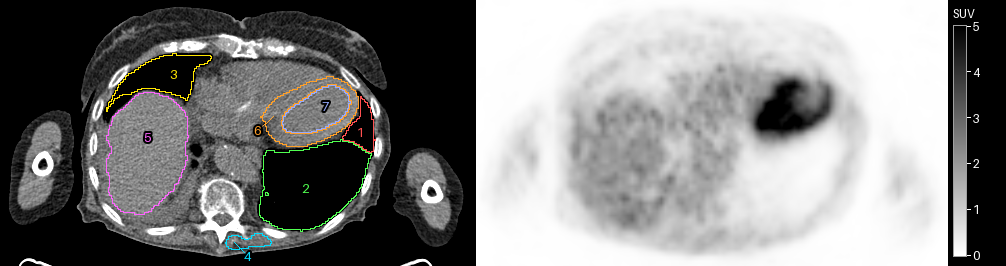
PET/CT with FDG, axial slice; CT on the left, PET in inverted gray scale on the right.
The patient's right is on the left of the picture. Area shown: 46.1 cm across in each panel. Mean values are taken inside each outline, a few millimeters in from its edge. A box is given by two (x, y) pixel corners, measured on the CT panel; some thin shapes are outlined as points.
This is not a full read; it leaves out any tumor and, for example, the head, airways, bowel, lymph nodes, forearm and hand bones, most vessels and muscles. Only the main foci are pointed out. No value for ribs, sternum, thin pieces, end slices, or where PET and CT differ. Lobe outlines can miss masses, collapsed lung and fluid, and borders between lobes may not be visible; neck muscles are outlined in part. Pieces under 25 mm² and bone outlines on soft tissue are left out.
Level of the lung bases and upper abdomen.
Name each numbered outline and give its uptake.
1: left upper lobe, SUVmean 0.7, well below the liver
2: left lower lobe, SUVmean 0.3, well below the liver
3: right middle lobe, SUVmean 0.5, well below the liver
4: left deep back muscles, SUVmean 1.2
5: liver, SUVmean 2.0
6: myocardium, SUVmean 3.0, above the liver
7: left ventricle, SUVmean 3.9, above the liver
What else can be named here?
Right lower lobe: (106, 95)-(130, 117) and (191, 145)-(199, 154)
Right atrium: (197, 79)-(247, 128); SUVmean 1.7, similar to the liver
Right ventricle: (226, 61)-(328, 115); SUVmean 1.8, similar to the liver
Aorta: (214, 145)-(259, 184); SUVmean 1.8, similar to the liver
Right deep back muscles: (174, 229)-(216, 248); SUVmean 1.2
Left humerus: (421, 180)-(442, 203); SUVmean 0.5
Right humerus: (32, 151)-(52, 176); SUVmean 0.6
Sternum: (230, 38)-(258, 57)
Vertebra: (195, 179)-(248, 241); SUVmean 1.7
Right ribs: (108, 67)-(127, 88) and (92, 101)-(102, 120) and (91, 133)-(96, 154) and (89, 169)-(97, 188) and (103, 206)-(122, 225) and (148, 227)-(174, 234)
Left ribs: (342, 69)-(359, 88) and (371, 99)-(379, 117) and (374, 138)-(381, 157) and (362, 175)-(370, 195) and (317, 215)-(342, 234) and (263, 228)-(284, 237)